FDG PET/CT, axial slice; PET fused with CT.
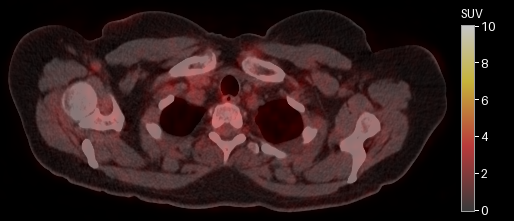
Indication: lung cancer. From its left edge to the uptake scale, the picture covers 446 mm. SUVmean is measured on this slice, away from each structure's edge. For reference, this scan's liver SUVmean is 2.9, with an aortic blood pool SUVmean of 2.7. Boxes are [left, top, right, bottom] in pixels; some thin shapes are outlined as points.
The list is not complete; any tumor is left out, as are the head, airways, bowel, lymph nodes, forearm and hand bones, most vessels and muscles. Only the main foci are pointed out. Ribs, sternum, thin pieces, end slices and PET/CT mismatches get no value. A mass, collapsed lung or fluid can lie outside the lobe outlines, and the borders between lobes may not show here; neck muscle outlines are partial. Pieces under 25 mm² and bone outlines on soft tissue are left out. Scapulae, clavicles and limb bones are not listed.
Level of the thoracic inlet.
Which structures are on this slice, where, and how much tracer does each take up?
[{"structure": "left upper lobe", "location": "[257, 102, 301, 142]", "uptake": "SUVmean 0.9, well below the liver"}, {"structure": "right upper lobe", "location": "[162, 100, 201, 134]", "uptake": "SUVmean 0.7, well below the liver"}, {"structure": "left deep back muscles", "location": "[231, 146, 261, 170]", "uptake": "SUVmean 1.1"}, {"structure": "right deep back muscles", "location": "[192, 142, 221, 167]", "uptake": "SUVmean 1.0"}, {"structure": "vertebrae (parts of two levels)", "location": "[212, 103, 242, 128] and outline 211,132 218,135 225,142 242,135 244,135 244,141 235,144 225,159 223,149 209,137 and [249, 143, 258, 151]", "uptake": "SUVmean 2.0"}, {"structure": "right ribs", "location": "[158, 97, 173, 108] and [148, 125, 161, 137]"}, {"structure": "left ribs", "location": "[288, 98, 304, 111] and [303, 128, 316, 142] and [261, 144, 284, 156]"}]